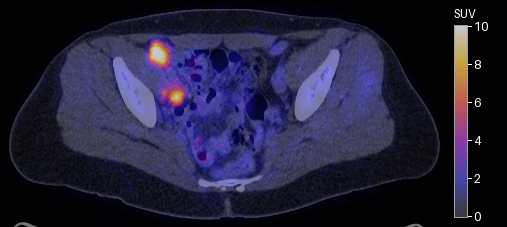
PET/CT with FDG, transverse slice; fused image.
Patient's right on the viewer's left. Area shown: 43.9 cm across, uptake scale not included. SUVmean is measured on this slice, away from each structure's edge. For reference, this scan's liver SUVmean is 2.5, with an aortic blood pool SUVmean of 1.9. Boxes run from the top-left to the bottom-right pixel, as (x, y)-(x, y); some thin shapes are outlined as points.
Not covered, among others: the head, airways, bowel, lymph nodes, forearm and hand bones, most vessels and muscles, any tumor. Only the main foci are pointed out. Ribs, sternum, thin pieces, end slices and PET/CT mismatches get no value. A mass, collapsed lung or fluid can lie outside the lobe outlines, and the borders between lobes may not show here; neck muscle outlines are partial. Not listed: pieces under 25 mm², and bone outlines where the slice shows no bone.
The slice passes through the pelvis.
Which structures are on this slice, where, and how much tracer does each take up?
On this slice:
Left external iliac artery: (275, 65)-(283, 74)
Right external iliac artery: (163, 60)-(174, 78)
Left external iliac vein: (272, 75)-(285, 91)
Right external iliac vein: (170, 77)-(182, 99); no mean, as the focus overlaps it
Left gluteus maximus: outline (381, 111) (385, 112) (391, 128) (390, 139) (385, 144) (318, 165) (286, 184) (269, 182) (275, 166) (307, 140) (356, 128); SUVmean about 0.6
Right gluteus maximus: outline (67, 122) (103, 129) (130, 142) (162, 149) (193, 177) (196, 187) (181, 187) (136, 165) (73, 147) (64, 133); SUVmean about 0.6
Left gluteus medius: (317, 43)-(382, 130); SUVmean about 1.3
Right gluteus medius: (61, 59)-(112, 125); SUVmean about 0.8
Left gluteus minimus: (323, 49)-(354, 110); SUVmean about 1.0
Right gluteus minimus: outline (97, 55) (108, 65) (112, 85) (132, 118) (112, 110) (98, 94) (92, 73) (92, 59); SUVmean about 0.7
Left iliopsoas: (284, 34)-(339, 84); SUVmean about 0.9
Right iliopsoas: (106, 40)-(163, 91); SUVmean about 1.0
Left ilium: (295, 49)-(339, 119); SUVmean about 1.5
Right ilium: (113, 57)-(156, 125); SUVmean about 1.4
Sacrum: outline (254, 177) (259, 178) (246, 182) (242, 190) (238, 190) (236, 184) (226, 185) (225, 188) (221, 188) (220, 185) (200, 184) (200, 180) (222, 182) (223, 180) (246, 180)
A focus of increased uptake lies at the edge of the right external iliac vein, at (161, 86)-(184, 105); peak SUV 9.9 in this picture.
There is increased uptake at (148, 41)-(169, 67) (peak over SUV 10, where the scale ends).